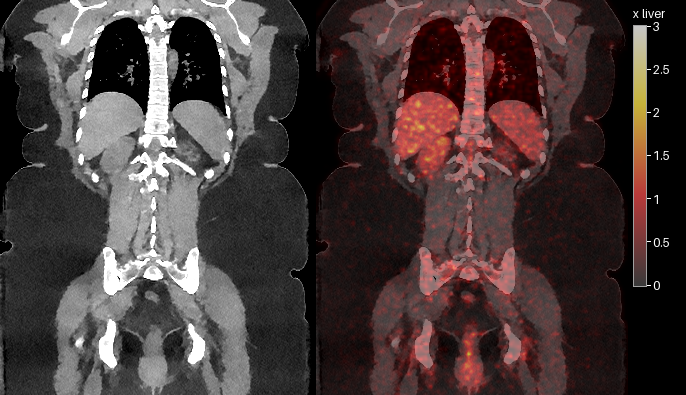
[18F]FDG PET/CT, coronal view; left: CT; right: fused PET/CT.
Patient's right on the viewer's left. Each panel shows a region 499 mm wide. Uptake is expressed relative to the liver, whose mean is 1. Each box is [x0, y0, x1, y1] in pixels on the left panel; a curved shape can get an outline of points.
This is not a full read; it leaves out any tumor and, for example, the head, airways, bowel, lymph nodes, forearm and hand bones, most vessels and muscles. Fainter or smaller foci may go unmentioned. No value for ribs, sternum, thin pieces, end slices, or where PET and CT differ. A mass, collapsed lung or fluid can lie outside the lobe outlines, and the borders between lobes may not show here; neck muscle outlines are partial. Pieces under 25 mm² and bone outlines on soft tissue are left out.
The plane lies in the back part of the trunk.
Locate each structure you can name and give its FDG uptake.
Anatomy and uptake:
- Right kidney: [100, 136, 132, 170]; mean uptake 1.1 times the liver's
- Liver: [80, 91, 141, 159]; here 1.0 times the whole liver's mean
- Left lower lobe: [169, 35, 224, 111]; mean uptake 0.3 times the liver's
- Right lower lobe: [88, 42, 148, 111]; mean uptake 0.4 times the liver's
- Left upper lobe: [171, 16, 219, 59]; mean uptake 0.3 times the liver's
- Right upper lobe: [93, 17, 144, 61]; mean uptake 0.3 times the liver's
- Spleen: [173, 100, 226, 159]; mean uptake 0.8 times the liver's
- Aorta: [168, 50, 178, 76]
- Left deep back muscles: [157, 167, 195, 259] and [158, 0, 175, 16]; mean uptake 0.2 times the liver's
- Right deep back muscles: [108, 185, 150, 259] and [133, 0, 151, 19]; mean uptake 0.2 times the liver's
- Left gluteus maximus: [204, 267, 246, 394]; mean uptake 0.2 times the liver's
- Right gluteus maximus: [57, 274, 86, 394]; mean uptake 0.2 times the liver's
- Left gluteus medius: [200, 260, 207, 270]
- Right gluteus medius: [91, 255, 103, 303]; mean uptake 0.2 times the liver's
- Left ilium: [184, 247, 198, 293]; mean uptake 0.5 times the liver's
- Left ischium: [188, 324, 204, 363]; mean uptake 0.4 times the liver's
- Right ilium: [103, 246, 120, 294]; mean uptake 0.5 times the liver's
- Right hip bone: [99, 319, 116, 366]; mean uptake 0.5 times the liver's
- Sacrum: [117, 257, 148, 286] and outline 158,259 170,261 178,269 185,271 183,286 175,281 166,266 156,260 and [143, 265, 162, 279]; mean uptake 0.7 times the liver's
- Right femur: [77, 337, 81, 345]
- Left scapula: outline 203,0 216,2 217,4 221,4 226,0 233,0 228,6 228,9 235,19 238,30 248,37 248,43 245,44 240,39 235,21 223,6 210,5
- Right scapula: outline 71,0 78,0 84,6 100,4 101,2 104,2 104,4 85,9 74,22 67,43 62,43 63,34 70,30 73,21 79,13 77,6; mean uptake 0.2 times the liver's
- Vertebrae (parts of 17 levels): [151, 4, 158, 13] and [135, 10, 139, 14] and [146, 14, 164, 24] and [159, 22, 167, 29] and [144, 24, 151, 30] and [147, 37, 167, 50] and [149, 51, 165, 63] and [149, 65, 167, 76] and [149, 77, 167, 89] and [147, 90, 167, 103] and [146, 104, 167, 118] and [144, 117, 168, 133] and [142, 134, 167, 145] and [155, 151, 170, 173] and [140, 152, 151, 174] and [128, 167, 146, 179] and [161, 167, 167, 175] and [147, 177, 157, 189] and [140, 187, 142, 191] and [151, 197, 154, 208] and [151, 216, 154, 230] and [151, 235, 154, 245] and [149, 249, 155, 255]; mean uptake 0.7 times the liver's
- Right ribs: [115, 11, 125, 15] and [138, 25, 143, 30] and [94, 26, 103, 33] and [144, 36, 147, 43] and [90, 39, 95, 45] and [88, 52, 93, 60] and [85, 69, 91, 79] and [82, 89, 87, 98] and [80, 107, 84, 118] and [76, 129, 81, 141] and [139, 137, 140, 143] and [79, 154, 82, 165] and [132, 155, 139, 163] and [92, 174, 97, 180]
- Left ribs: [206, 21, 215, 29] and [168, 22, 173, 26] and [214, 34, 219, 41] and [166, 35, 168, 41] and [218, 49, 223, 58] and [220, 66, 225, 75] and [222, 85, 226, 95] and [225, 106, 229, 116] and [227, 129, 231, 139] and [169, 137, 174, 145] and [224, 152, 228, 161] and [172, 159, 195, 174] and [204, 170, 212, 178]